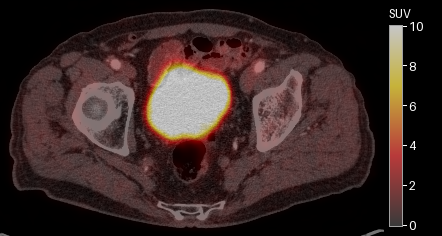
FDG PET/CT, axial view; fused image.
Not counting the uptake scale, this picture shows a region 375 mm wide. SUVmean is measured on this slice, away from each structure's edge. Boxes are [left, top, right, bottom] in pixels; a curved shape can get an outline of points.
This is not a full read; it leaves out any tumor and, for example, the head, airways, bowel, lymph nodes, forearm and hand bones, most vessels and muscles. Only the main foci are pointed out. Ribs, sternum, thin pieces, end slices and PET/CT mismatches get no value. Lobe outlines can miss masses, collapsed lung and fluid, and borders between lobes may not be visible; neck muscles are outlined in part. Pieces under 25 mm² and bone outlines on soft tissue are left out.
Pelvis.
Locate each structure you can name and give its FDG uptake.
Urinary bladder [147, 70, 230, 137]: peak above SUV 10, the top of the scale. Left external iliac or femoral artery: [254, 61, 264, 72]. Right external iliac or femoral artery: [111, 60, 121, 69]. Left external iliac or femoral vein: [240, 69, 254, 92]. Right external iliac or femoral vein at [122, 64, 136, 79]. Left gluteus maximus, [235, 153, 351, 206], SUVmean 0.8. Right gluteus maximus, outline 32,149 51,155 87,156 133,184 156,209 143,211 82,183 43,176 32,165, SUVmean 0.7. The left gluteus medius is at [282, 80, 356, 155], SUVmean 0.8. Right gluteus medius, [23, 89, 68, 152], SUVmean 0.9. Left gluteus minimus, outline 316,75 325,80 321,112 315,122 288,142 288,136 308,108 312,76, SUVmean 0.8. The right gluteus minimus is at outline 54,87 59,89 62,109 84,137 66,131 52,117 49,95, SUVmean 0.7. Left iliopsoas, [255, 55, 310, 89], SUVmean 0.7. Right iliopsoas, [72, 58, 118, 80], SUVmean 0.8. The left ilium and acetabulum are at [254, 70, 302, 151], SUVmean 0.9. Right ilium and acetabulum, [72, 81, 133, 154], SUVmean 0.5. Sacrum at [157, 201, 224, 219].